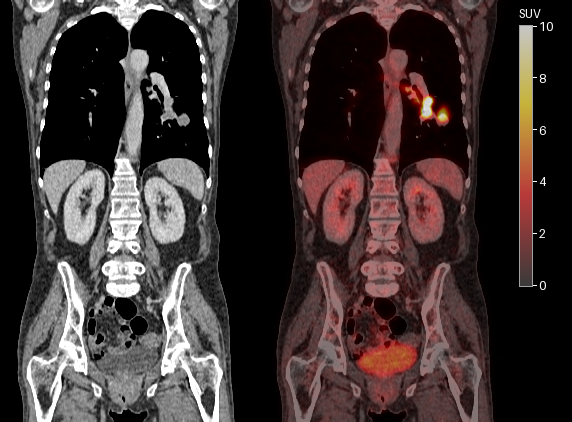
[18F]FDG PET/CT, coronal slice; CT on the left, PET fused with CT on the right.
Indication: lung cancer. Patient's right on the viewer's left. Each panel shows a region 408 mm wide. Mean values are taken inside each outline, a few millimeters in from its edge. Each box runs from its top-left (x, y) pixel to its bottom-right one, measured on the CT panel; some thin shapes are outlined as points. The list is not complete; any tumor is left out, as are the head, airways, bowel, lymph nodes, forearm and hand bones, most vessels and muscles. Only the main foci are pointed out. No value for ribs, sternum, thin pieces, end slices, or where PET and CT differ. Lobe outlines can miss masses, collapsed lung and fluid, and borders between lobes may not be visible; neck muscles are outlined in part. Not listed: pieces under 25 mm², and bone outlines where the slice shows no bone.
The plane lies in the middle of the trunk.
The urinary bladder is at (98, 347) to (157, 372), peak SUV 5.1 in this picture. The left kidney is at (144, 176) to (184, 243), SUVmean about 2.0. Right kidney (64, 169) to (103, 243): SUVmean about 2.0. The liver is at (43, 159) to (85, 213), SUVmean about 2.0. The left lower lobe is at (140, 77) to (208, 173) and (147, 69) to (152, 72), SUVmean about 0.4. The right lower lobe is at (40, 66) to (124, 173) and (40, 169) to (42, 175), SUVmean about 0.3. Left upper lobe, (130, 11) to (200, 80), SUVmean about 0.3. Right upper lobe (50, 13) to (127, 82): SUVmean about 0.3. The spleen is at (157, 158) to (203, 200), SUVmean about 1.9. The aorta is at (125, 90) to (143, 155) and (130, 51) to (148, 80), SUVmean about 1.4. The pulmonary artery is at (150, 73) to (167, 91). Left gluteus medius (184, 274) to (218, 348): SUVmean about 0.7. The right gluteus medius is at (28, 272) to (61, 357), SUVmean about 0.7. Left gluteus minimus, (182, 306) to (202, 352), SUVmean about 0.8. Right gluteus minimus, outline (64, 306) (66, 308) (66, 318) (64, 319) (61, 337) (50, 352) (37, 355) (48, 346) (53, 335) (53, 328), SUVmean about 0.8. Left psoas outline (141, 206) (146, 219) (146, 228) (156, 249) (157, 265) (154, 265) (147, 258) (145, 238) (142, 233): SUVmean about 0.9. The right psoas is at (89, 208) to (107, 265), SUVmean about 0.7. Right iliacus: (79, 285) to (80, 290). The left ilium and acetabulum are at (161, 263) to (189, 374), SUVmean about 1.1. The left inferior pubic (ischiopubic) ramus and ischium are at (146, 384) to (156, 397). The right ilium and acetabulum are at (57, 261) to (86, 374), SUVmean about 1.1. Right inferior pubic (ischiopubic) ramus and ischium at (91, 383) to (100, 397). The sacrum is at (106, 281) to (138, 297), SUVmean about 1.5. Right clavicle at (76, 0) to (82, 1). The left femur is at (171, 347) to (221, 421), SUVmean about 0.6. Right femur, (26, 345) to (77, 421), SUVmean about 0.6. Left humerus (199, 0) to (220, 8): SUVmean about 0.3. Right humerus (29, 0) to (53, 12): SUVmean about 0.4. Vertebrae (parts of 9 levels) (108, 0) to (138, 7) and (117, 6) to (138, 22) and (122, 23) to (132, 29) and (114, 159) to (133, 173) and (111, 176) to (138, 194) and (109, 199) to (140, 217) and (109, 219) to (140, 237) and (107, 240) to (121, 252) and (125, 242) to (140, 252) and (101, 261) to (144, 278): SUVmean about 1.8. Right ribs: (91, 6) to (115, 14) and (67, 23) to (75, 27) and (55, 34) to (60, 38) and (51, 47) to (54, 53) and (46, 64) to (50, 72) and (45, 81) to (49, 91) and (43, 99) to (47, 108) and (40, 120) to (44, 130) and (37, 146) to (39, 157) and (39, 176) to (42, 187) and (44, 210) to (49, 217). Left ribs: (139, 4) to (162, 12) and (175, 13) to (182, 20) and (189, 26) to (195, 33) and (196, 39) to (200, 46) and (199, 54) to (204, 63) and (201, 73) to (205, 83) and (202, 94) to (205, 104) and (203, 116) to (208, 128) and (208, 144) to (211, 155) and (207, 176) to (209, 187) and (202, 204) to (205, 213).
Increased uptake in or close to the left kidney lies at (157, 188) to (160, 190); peak SUV 4.6 in this picture.
Increased uptake in the left lung field, in or next to the left lower lobe covers (144, 84) to (190, 123) (peak over SUV 10, where the scale ends).